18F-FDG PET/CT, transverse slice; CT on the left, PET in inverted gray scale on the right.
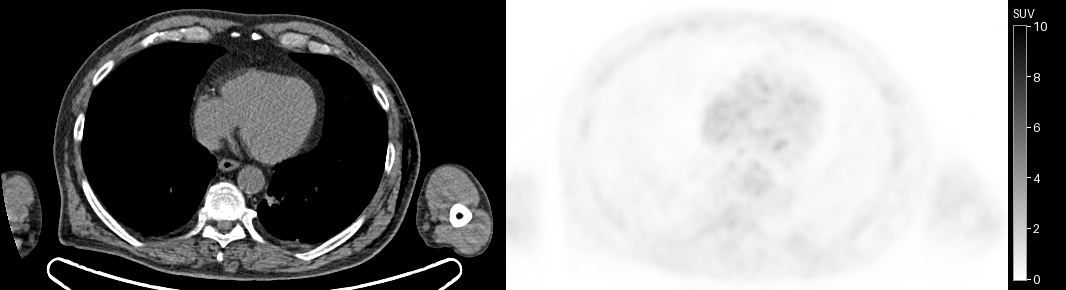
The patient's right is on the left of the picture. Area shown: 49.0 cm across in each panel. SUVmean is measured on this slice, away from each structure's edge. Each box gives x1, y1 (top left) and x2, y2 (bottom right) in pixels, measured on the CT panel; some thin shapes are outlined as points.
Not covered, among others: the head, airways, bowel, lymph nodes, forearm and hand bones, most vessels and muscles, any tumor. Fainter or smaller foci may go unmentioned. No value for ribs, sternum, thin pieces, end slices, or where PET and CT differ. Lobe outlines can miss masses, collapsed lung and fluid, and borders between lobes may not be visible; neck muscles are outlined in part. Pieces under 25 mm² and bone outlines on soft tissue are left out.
The slice passes through the chest.
Structures:
- Left lower lobe: x1=258 y1=130 x2=387 y2=242; SUVmean about 0.3
- Right lower lobe: x1=83 y1=116 x2=214 y2=235; SUVmean about 0.3
- Right middle lobe: x1=86 y1=44 x2=225 y2=123; SUVmean about 0.2
- Left upper lobe: x1=291 y1=53 x2=387 y2=144; SUVmean about 0.2
- Myocardium: outline 291,78 308,79 316,87 319,115 310,137 296,154 269,163 260,160 243,140 240,124 264,96; SUVmean about 0.9
- Right atrium: x1=191 y1=93 x2=236 y2=149; SUVmean about 1.4
- Left ventricle: x1=246 y1=84 x2=313 y2=152; SUVmean about 1.2
- Right ventricle: x1=218 y1=68 x2=291 y2=124; SUVmean about 1.2
- Aorta: x1=237 y1=165 x2=265 y2=194; SUVmean about 1.3
- Left deep back muscles: x1=228 y1=242 x2=280 y2=268; SUVmean about 0.7
- Right deep back muscles: x1=166 y1=239 x2=216 y2=261; SUVmean about 0.7
- Left humerus: x1=449 y1=203 x2=471 y2=226; SUVmean about 0.5
- Vertebrae (parts of three levels): x1=203 y1=196 x2=244 y2=220 and x1=234 y1=225 x2=242 y2=231 and x1=203 y1=230 x2=245 y2=246 and x1=218 y1=252 x2=222 y2=260
- Right ribs: x1=92 y1=62 x2=111 y2=84 and x1=74 y1=115 x2=83 y2=140 and outline 84,182 90,187 103,211 142,245 134,245 121,237 97,214 84,192 and x1=194 y1=215 x2=204 y2=232
- Left ribs: x1=374 y1=85 x2=388 y2=111 and x1=385 y1=144 x2=393 y2=174 and x1=243 y1=211 x2=260 y2=240 and outline 358,221 359,226 353,234 334,248 311,258 295,255 317,249 324,242 350,229